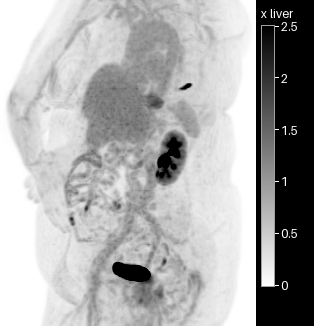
FDG PET of the trunk, maximum intensity projection, seen from 45° left of the front (left anterior oblique), from the shoulders to the upper thighs; darker means more uptake.
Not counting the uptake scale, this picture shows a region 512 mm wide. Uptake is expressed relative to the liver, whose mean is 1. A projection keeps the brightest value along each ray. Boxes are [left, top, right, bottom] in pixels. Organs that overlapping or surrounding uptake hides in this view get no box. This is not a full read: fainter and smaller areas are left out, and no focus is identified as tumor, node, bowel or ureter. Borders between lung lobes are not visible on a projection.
[{"structure": "liver", "location": "[78, 66, 154, 152]", "uptake": "around 1.2 on the scale as projected"}, {"structure": "spleen", "location": "[160, 99, 199, 145]", "uptake": "around 0.9 on the scale as projected"}, {"structure": "left kidney", "location": "[147, 130, 187, 190]", "uptake": "peak above the display maximum of 2.5 x liver"}, {"structure": "bladder", "location": "[111, 262, 154, 285]", "uptake": "peak above the display maximum of 2.5 x liver"}]
There is a focus of increased uptake in or next to an arm or hand (peak above the display maximum of 2.5 x liver), at [179, 82, 192, 89].